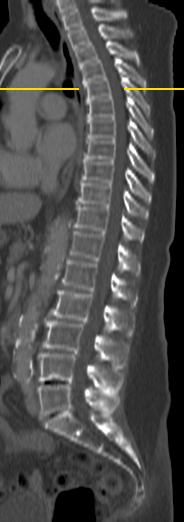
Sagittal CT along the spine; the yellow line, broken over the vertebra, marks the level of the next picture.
The line runs through the body of T5.
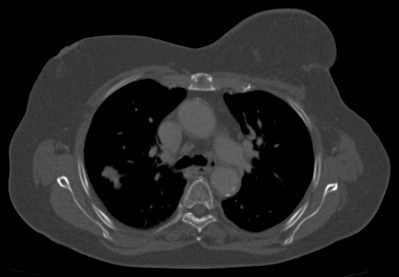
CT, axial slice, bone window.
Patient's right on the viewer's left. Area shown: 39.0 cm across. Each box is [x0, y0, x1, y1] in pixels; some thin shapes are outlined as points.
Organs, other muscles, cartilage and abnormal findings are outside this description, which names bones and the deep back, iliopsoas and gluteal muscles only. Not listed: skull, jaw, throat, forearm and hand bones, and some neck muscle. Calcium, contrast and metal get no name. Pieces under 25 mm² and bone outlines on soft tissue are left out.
On this slice:
T5 vertebra: [185, 177, 213, 208] and [182, 212, 216, 231]
Left 3rd rib: [289, 100, 310, 128]
Left 4th rib: [312, 155, 319, 188]
Left 5th rib: [283, 203, 307, 230]
Right 3rd rib: [103, 75, 137, 99]
Right 4th rib: [78, 158, 90, 197]
Right 5th rib: [92, 205, 116, 230]
Right 6th rib: [156, 205, 183, 232]
Sternum: [188, 73, 214, 90]
Left scapula: outline 329,183 336,183 337,188 329,192 319,209 299,226 292,240 285,242 297,224 319,206 324,189
Right scapula: outline 62,175 68,179 74,197 80,206 90,217 103,226 109,237 104,236 101,228 80,209 69,190 58,184 57,178
Left deep back muscles: [205, 225, 227, 242]
Right deep back muscles: [166, 225, 194, 240]